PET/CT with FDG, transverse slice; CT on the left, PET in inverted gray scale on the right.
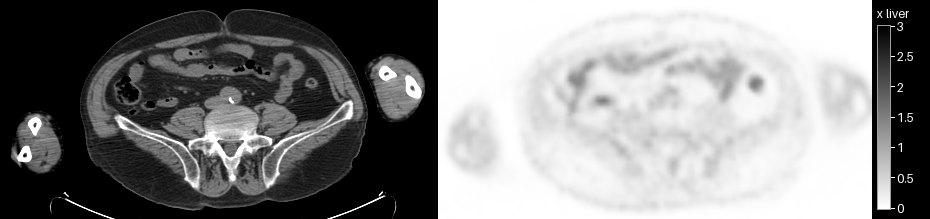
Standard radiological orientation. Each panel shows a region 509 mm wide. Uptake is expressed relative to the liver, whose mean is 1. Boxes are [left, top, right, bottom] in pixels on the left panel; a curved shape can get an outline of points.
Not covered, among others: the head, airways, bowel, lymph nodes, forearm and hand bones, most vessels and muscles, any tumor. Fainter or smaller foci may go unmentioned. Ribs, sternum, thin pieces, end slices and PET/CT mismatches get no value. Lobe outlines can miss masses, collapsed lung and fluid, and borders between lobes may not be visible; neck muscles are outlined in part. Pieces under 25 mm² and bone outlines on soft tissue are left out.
Pelvis.
Anatomy and uptake:
Left common iliac artery: [230, 90, 240, 102]
Right common iliac artery: [220, 88, 231, 99]
Inferior vena cava: [211, 97, 219, 100]
Left deep back muscles: [239, 162, 261, 193]; mean uptake 0.3 times the liver's
Right deep back muscles: [201, 159, 227, 194]; mean uptake 0.2 times the liver's
Left gluteus medius: outline 339,123 343,124 343,128 334,138 310,152 294,166 283,167 283,159 291,149; mean uptake 0.3 times the liver's
Right gluteus medius: outline 127,133 165,146 178,159 179,171 131,142 125,135; mean uptake 0.3 times the liver's
Left psoas: [261, 104, 292, 133]; mean uptake 0.4 times the liver's
Left iliopsoas: [289, 129, 297, 133]
Right psoas: [167, 107, 202, 136]; mean uptake 0.5 times the liver's
Left ilium: outline 348,101 352,103 350,118 291,146 279,161 278,174 273,183 267,187 262,164 274,146 285,138 323,124; mean uptake 0.5 times the liver's
Right ilium: outline 117,115 144,130 181,143 198,166 198,187 193,187 185,179 183,164 169,147 120,127 115,119; mean uptake 0.5 times the liver's
Vertebra: outline 214,125 230,125 236,128 247,126 256,134 269,138 271,142 251,152 244,147 235,168 234,179 231,180 216,148 206,154 200,148 189,146 190,141 203,137 207,127; mean uptake 0.6 times the liver's